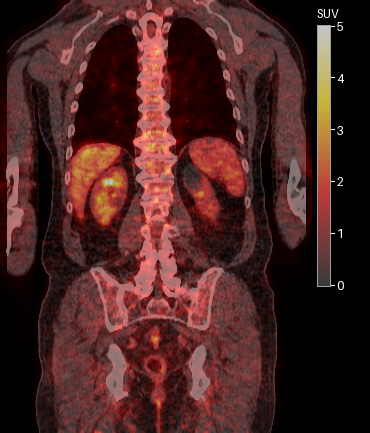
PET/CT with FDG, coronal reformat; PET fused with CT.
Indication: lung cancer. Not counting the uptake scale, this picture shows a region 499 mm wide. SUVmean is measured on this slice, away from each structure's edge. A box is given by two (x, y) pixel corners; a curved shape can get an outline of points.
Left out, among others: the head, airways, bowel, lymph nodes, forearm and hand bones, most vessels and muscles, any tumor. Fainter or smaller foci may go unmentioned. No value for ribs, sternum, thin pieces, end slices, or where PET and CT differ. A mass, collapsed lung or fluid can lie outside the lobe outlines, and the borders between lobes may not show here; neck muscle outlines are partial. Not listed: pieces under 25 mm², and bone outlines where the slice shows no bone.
The plane lies in the back part of the trunk.
Left kidney (183, 165)-(218, 218): SUVmean 1.2. Right kidney (89, 165)-(126, 224): SUVmean 2.3. The liver is at (70, 142)-(120, 218), SUVmean 2.4. Left lower lobe (168, 51)-(238, 153): SUVmean 0.5. Right lower lobe (72, 58)-(137, 155): SUVmean 0.5. Left upper lobe (169, 19)-(215, 61): SUVmean 0.4. Right upper lobe, (83, 26)-(135, 87), SUVmean 0.5. The spleen is at (190, 137)-(243, 196), SUVmean 1.8. Aorta: (169, 77)-(170, 83). Left deep back muscles, (154, 0)-(171, 14), SUVmean 0.8. The right deep back muscles are at (126, 0)-(145, 16), SUVmean 0.8. Left gluteus maximus (214, 330)-(259, 432): SUVmean 0.6. Right gluteus maximus, (53, 324)-(98, 432), SUVmean 0.6. The left gluteus medius is at (213, 274)-(250, 338), SUVmean 0.7. Right gluteus medius (61, 272)-(101, 327): SUVmean 0.7. Left psoas (172, 195)-(191, 233): SUVmean 0.7. Right psoas, (119, 193)-(140, 248), SUVmean 0.8. Left ilium (188, 266)-(222, 329): SUVmean 1.2. Left hip bone, (188, 345)-(208, 398), SUVmean 0.6. Right ilium, (90, 266)-(123, 331), SUVmean 1.1. The right hip bone is at (106, 343)-(126, 400), SUVmean 0.5. Sacrum, (119, 283)-(195, 325), SUVmean 1.1. Left humerus (287, 157)-(303, 203): SUVmean 0.3. Right humerus, (6, 156)-(22, 220), SUVmean 0.8. Left scapula outline (194, 0) (213, 0) (209, 4) (210, 10) (221, 15) (228, 22) (233, 35) (240, 37) (240, 53) (235, 51) (233, 39) (226, 22) (215, 14) (207, 12) (206, 6) (201, 3) (195, 3): SUVmean 0.8. The right scapula is at outline (97, 11) (100, 11) (100, 16) (93, 23) (87, 25) (74, 39) (69, 61) (65, 65) (60, 61) (62, 52) (64, 49) (71, 48) (74, 36) (82, 26) (94, 20), SUVmean 0.9. Vertebrae (parts of 16 levels), (146, 0)-(151, 8) and (164, 7)-(171, 16) and (127, 11)-(135, 20) and (139, 13)-(161, 23) and (140, 22)-(163, 44) and (141, 45)-(164, 61) and (140, 62)-(163, 76) and (136, 75)-(162, 91) and (136, 92)-(166, 108) and (138, 105)-(168, 123) and (133, 120)-(174, 141) and (134, 141)-(175, 162) and (136, 159)-(175, 179) and (136, 178)-(172, 200) and (141, 201)-(168, 220) and (141, 225)-(149, 239) and (161, 225)-(177, 239) and (136, 240)-(172, 273) and (162, 242)-(164, 252) and (160, 257)-(176, 284) and (136, 262)-(154, 284), SUVmean 1.9. Right ribs at (107, 17)-(117, 23) and (132, 28)-(139, 35) and (138, 41)-(142, 50) and (85, 43)-(95, 53) and (80, 62)-(85, 74) and (75, 82)-(81, 93) and (71, 101)-(76, 111) and (68, 126)-(73, 136) and (65, 146)-(71, 158) and (65, 172)-(68, 185) and (66, 202)-(70, 213). The left ribs are at (163, 22)-(169, 31) and (206, 28)-(215, 38) and (165, 41)-(167, 48) and (218, 51)-(224, 61) and (223, 71)-(229, 81) and (226, 90)-(234, 98) and (232, 107)-(239, 119) and (236, 129)-(242, 141) and (242, 159)-(248, 171) and (246, 197)-(249, 207).
Increased uptake in or close to the right kidney lies at (104, 180)-(114, 185); peak above SUV 5, the top of the scale.